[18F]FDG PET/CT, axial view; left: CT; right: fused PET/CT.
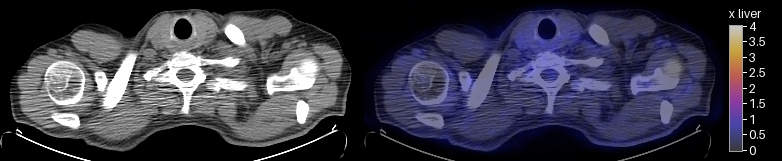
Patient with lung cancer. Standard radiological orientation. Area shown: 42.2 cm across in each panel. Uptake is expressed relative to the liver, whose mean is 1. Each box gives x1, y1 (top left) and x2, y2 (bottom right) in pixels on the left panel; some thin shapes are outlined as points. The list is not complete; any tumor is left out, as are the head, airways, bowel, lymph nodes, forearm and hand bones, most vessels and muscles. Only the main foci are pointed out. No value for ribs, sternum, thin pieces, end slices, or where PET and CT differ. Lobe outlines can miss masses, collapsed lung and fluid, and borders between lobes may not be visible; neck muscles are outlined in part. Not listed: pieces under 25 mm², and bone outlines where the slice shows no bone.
The slice passes through the thoracic inlet.
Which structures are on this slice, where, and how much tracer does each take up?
| Structure | Location | Uptake |
|---|---|---|
| left thyroid lobe | x1=195 y1=35 x2=202 y2=46 | - |
| right thyroid lobe | x1=167 y1=40 x2=171 y2=47 | - |
| left deep back muscles | x1=193 y1=88 x2=215 y2=111 | mean uptake 0.4 times the liver's |
| right deep back muscles | x1=157 y1=87 x2=179 y2=108 | mean uptake 0.3 times the liver's |
| left clavicle | x1=226 y1=25 x2=245 y2=46 | - |
| right clavicle | x1=101 y1=57 x2=133 y2=110 | mean uptake 0.3 times the liver's |
| left humerus | x1=293 y1=57 x2=319 y2=80 | - |
| right humerus | x1=45 y1=61 x2=84 y2=105 | mean uptake 0.2 times the liver's |
| left scapula | x1=267 y1=69 x2=314 y2=92 and x1=297 y1=101 x2=309 y2=121 | mean uptake 0.4 times the liver's |
| right scapula | x1=52 y1=112 x2=78 y2=126 and x1=96 y1=73 x2=106 y2=94 | mean uptake 0.2 times the liver's |
| vertebrae (parts of two levels) | outline 189,56 195,58 205,77 191,93 187,112 183,112 184,95 181,90 169,81 160,82 153,78 168,71 172,63 185,61 and x1=208 y1=81 x2=218 y2=90 | - |
| right rib | x1=144 y1=62 x2=168 y2=79 | - |
| left ribs | x1=200 y1=57 x2=237 y2=66 and x1=215 y1=77 x2=244 y2=89 | - |